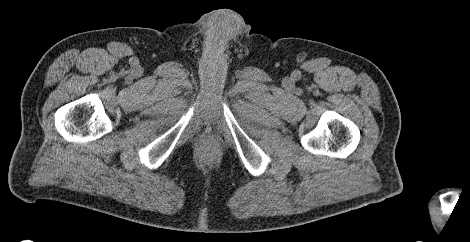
CT, axial slice, soft-tissue window.
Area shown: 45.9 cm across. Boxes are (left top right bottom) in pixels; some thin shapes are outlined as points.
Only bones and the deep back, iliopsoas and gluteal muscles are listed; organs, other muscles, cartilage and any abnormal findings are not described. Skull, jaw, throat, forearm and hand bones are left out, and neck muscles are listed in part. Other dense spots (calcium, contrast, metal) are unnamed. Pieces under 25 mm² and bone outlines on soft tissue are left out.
Pelvic level.
The left inferior pubic (ischiopubic) ramus and ischium are at outline 223,103 240,129 269,157 266,169 259,175 253,175 244,166 224,118. The right inferior pubic (ischiopubic) ramus and ischium are at outline 192,107 192,115 159,166 143,164 138,151 174,127. Left femur at (301 110 359 157). Right femur: (55 93 113 143). The left gluteus maximus is at (230 168 374 216). Right gluteus maximus: (41 147 182 212). Right iliopsoas: (101 90 112 102).